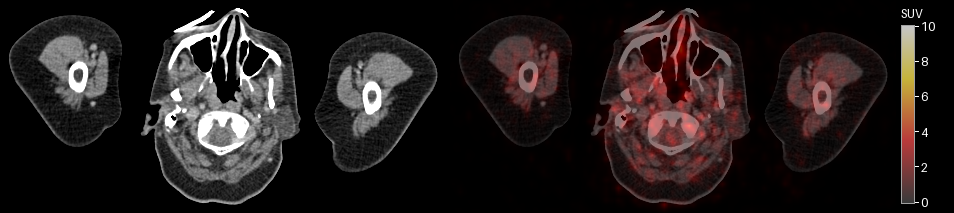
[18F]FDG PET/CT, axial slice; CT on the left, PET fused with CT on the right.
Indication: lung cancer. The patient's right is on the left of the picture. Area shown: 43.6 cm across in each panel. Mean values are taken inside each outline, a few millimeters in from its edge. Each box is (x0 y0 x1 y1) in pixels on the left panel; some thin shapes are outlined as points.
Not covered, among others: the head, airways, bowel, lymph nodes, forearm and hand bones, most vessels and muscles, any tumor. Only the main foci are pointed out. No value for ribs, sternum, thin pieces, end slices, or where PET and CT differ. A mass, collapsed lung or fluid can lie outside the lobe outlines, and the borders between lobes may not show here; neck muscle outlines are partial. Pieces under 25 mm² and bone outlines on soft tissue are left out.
Level of the upper cervical spine.
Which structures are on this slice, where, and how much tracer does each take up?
| Structure | Location | Uptake |
|---|---|---|
| left humerus | (363 81 380 114) | SUVmean 1.6 |
| right humerus | (69 61 87 92) | SUVmean 0.9 |
| cervical vertebrae (parts of two levels) | outline 210,112 239,115 247,121 247,128 243,136 239,136 234,118 222,114 211,117 204,124 206,133 201,139 210,146 226,147 241,143 238,146 224,153 216,153 199,140 199,121 and (219 115 226 123) | - |
Focal uptake at the level of the upper neck, over 4 cm in front of the spine, near the midline, at (225 42 235 63): peak SUV 4.3 in this picture.